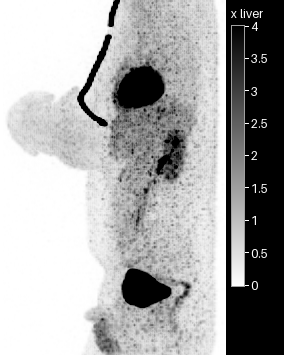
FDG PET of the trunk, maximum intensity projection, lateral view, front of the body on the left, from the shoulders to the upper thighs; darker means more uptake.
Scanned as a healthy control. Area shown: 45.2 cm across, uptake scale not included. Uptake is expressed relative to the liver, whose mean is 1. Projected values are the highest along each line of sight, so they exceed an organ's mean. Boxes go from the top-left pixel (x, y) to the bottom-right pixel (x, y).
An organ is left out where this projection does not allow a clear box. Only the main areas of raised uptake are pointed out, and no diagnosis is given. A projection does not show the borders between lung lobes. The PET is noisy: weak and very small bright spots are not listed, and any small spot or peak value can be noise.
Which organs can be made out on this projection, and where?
[{"structure": "heart", "location": "(107, 54) to (167, 117)", "uptake": "peak above 4 times the liver's mean, the top of the scale"}, {"structure": "urinary bladder", "location": "(120, 270) to (172, 310)", "uptake": "peak above 4 times the liver's mean, the top of the scale"}, {"structure": "kidney region", "location": "(152, 121) to (193, 185)", "uptake": "peak above 4 times the liver's mean, the top of the scale"}]
An area of increased uptake lies in or beside an arm, covering (77, 33) to (111, 126); peak above 4 times the liver's mean, the top of the scale. Focal uptake in or beside an arm, at (106, 0) to (120, 27): peak above 4 times the liver's mean, the top of the scale. There is a focus of increased uptake at the level of the region below the hip bones (peak uptake 3.1 times the liver's mean), at (97, 337) to (115, 354). Uptake in or beside an arm can be tracer in a vein, in tubing or on the skin.
Further areas of uptake project over the abdomen or pelvis at (174, 280) to (191, 307), (93, 317) to (107, 341), (142, 155) to (163, 195), (125, 268) to (142, 272) and (135, 215) to (140, 226); highest among them: peak above 4 times the liver's mean, the top of the scale.